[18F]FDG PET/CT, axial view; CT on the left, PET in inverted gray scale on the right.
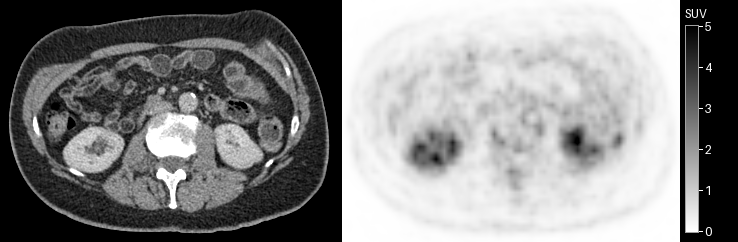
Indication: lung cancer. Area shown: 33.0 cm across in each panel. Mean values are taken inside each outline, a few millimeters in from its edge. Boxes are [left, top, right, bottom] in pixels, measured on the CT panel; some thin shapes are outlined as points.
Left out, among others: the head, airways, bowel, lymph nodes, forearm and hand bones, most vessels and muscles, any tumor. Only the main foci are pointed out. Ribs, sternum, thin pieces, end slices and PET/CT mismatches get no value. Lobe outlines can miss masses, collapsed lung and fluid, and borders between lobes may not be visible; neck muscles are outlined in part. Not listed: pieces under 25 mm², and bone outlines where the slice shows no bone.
The slice passes through the abdomen.
The left kidney is at [215, 124, 262, 168], mean SUV 3.0. Right kidney [63, 127, 124, 171]: mean SUV 2.9. The aorta is at [178, 92, 197, 111], mean SUV 1.4. The IVC is at [151, 101, 171, 112]. Left paraspinal muscles [178, 175, 236, 209]: mean SUV 0.5. The right paraspinal muscles are at [108, 175, 165, 206], mean SUV 0.4. Left psoas muscle, [198, 126, 214, 165], mean SUV 0.7. The right psoas muscle is at [123, 133, 144, 165], mean SUV 0.5. Vertebrae (parts of two levels) at [168, 113, 197, 128] and [146, 130, 193, 156] and outline 160,169 167,170 169,174 182,170 185,174 184,179 178,180 174,187 174,202 176,203 174,208 169,206 171,192 168,184 157,176. Right ribs: [34, 117, 37, 132] and [69, 169, 82, 174]. Left rib at [291, 117, 297, 132].
Increased uptake in or close to the left kidney lies at [228, 133, 238, 150]; peak above the display maximum of SUV 5. Increased uptake in or close to the right kidney lies at [91, 155, 96, 161]; SUV up to 4.8 here.